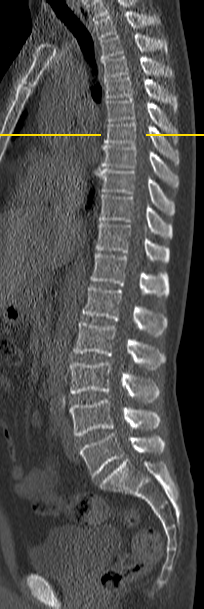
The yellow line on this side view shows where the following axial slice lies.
The line crosses the T7 vertebral body.
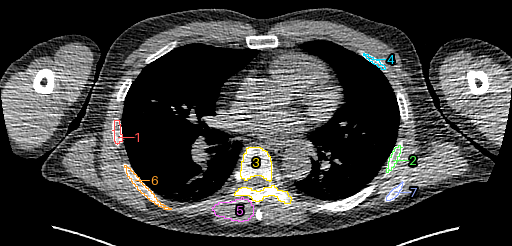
Axial CT, soft-tissue window.
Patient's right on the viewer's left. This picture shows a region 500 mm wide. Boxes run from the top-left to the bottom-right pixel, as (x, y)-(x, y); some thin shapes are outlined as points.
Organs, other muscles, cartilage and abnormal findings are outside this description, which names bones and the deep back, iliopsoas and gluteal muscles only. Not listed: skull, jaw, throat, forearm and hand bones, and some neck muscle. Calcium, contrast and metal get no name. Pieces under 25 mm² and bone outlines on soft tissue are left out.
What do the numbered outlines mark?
1: right 6th rib
2: left 6th rib
3: T7 vertebra
4: left 4th rib
5: right deep back muscles
6: right 7th rib
7: left scapula
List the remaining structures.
Part of T6: (257, 210)-(260, 218)
Left 5th rib: (397, 94)-(407, 119)
Left 7th rib: outline (366, 188) (370, 188) (370, 192) (350, 209) (332, 210) (327, 207) (318, 209) (321, 207) (317, 205) (344, 201)
Right 4th rib: (146, 44)-(173, 63)
Right 5th rib: (117, 79)-(130, 99)
Sternum: (246, 35)-(278, 48)
Left humerus: (467, 71)-(488, 94)
Right humerus: (33, 69)-(54, 93)
Left deep back muscles: (263, 201)-(303, 221)